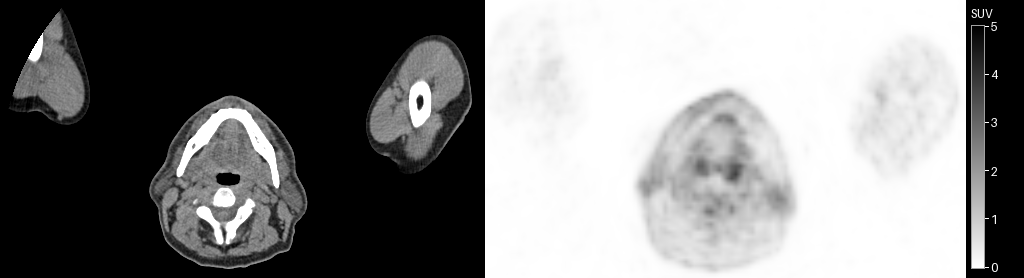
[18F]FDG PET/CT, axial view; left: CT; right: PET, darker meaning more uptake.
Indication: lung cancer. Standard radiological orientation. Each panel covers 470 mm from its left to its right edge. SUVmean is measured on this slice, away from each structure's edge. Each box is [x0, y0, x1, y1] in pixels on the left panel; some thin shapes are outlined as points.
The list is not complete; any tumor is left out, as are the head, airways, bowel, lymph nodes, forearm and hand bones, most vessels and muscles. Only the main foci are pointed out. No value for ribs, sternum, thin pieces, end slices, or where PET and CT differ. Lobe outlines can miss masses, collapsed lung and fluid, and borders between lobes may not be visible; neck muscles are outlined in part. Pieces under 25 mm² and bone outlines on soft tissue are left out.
Level of the upper cervical spine.
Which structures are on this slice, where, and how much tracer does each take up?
| Structure | Location | Uptake |
|---|---|---|
| left humerus | [409, 79, 430, 126] | SUVmean 0.4 |
| right humerus | [30, 45, 41, 60] | - |
| cervical vertebrae (parts of two levels) | [214, 188, 235, 206] and outline 248,199 253,202 250,213 239,223 235,235 227,242 225,225 236,218 237,211 247,204 and [197, 207, 207, 215] and [200, 210, 222, 242] | SUVmean 1.7 |
There is a focus of increased uptake at the level of the upper neck, left of the midline, in front of the spine (peak SUV 3.7 in this picture), at [245, 166, 253, 178].